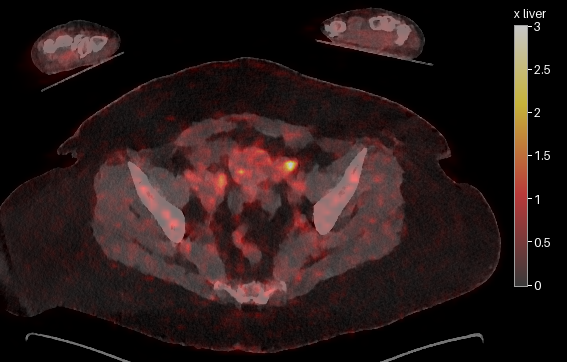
PET/CT with FDG, axial slice; PET fused with CT.
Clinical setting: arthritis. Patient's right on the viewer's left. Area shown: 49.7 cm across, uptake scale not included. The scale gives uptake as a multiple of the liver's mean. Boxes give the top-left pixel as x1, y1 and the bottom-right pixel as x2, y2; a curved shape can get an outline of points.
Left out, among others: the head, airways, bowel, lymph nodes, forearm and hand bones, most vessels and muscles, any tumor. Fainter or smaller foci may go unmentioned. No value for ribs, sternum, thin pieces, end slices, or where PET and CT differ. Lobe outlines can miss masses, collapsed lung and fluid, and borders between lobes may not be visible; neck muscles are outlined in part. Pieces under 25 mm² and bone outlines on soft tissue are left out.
Pelvic level.
On this slice:
Left external iliac artery: x1=297 y1=171 x2=303 y2=178
Right external iliac artery: x1=184 y1=170 x2=193 y2=179
Left external iliac vein: x1=291 y1=179 x2=303 y2=198
Right external iliac vein: x1=189 y1=176 x2=200 y2=190
Left gluteus maximus: outline 388,222 397,223 397,239 390,249 329,276 308,292 295,293 292,290 298,277 318,260; mean uptake 0.2 times the liver's
Right gluteus maximus: outline 98,226 147,253 194,271 210,283 213,293 200,295 179,282 152,275 115,258 101,244; mean uptake 0.2 times the liver's
Left gluteus medius: x1=343 y1=159 x2=397 y2=236; mean uptake 0.2 times the liver's
Right gluteus medius: x1=95 y1=173 x2=165 y2=250; mean uptake 0.2 times the liver's
Left gluteus minimus: outline 368,157 380,160 376,175 367,193 350,215 345,216 343,210 355,192 361,166; mean uptake 0.3 times the liver's
Right gluteus minimus: outline 118,166 130,177 137,196 153,214 159,230 144,221 124,198 114,175; mean uptake 0.1 times the liver's
Left iliopsoas: x1=301 y1=146 x2=358 y2=198; mean uptake 0.2 times the liver's
Right iliopsoas: x1=135 y1=159 x2=188 y2=204; mean uptake 0.2 times the liver's
Left ilium: outline 365,147 366,154 354,194 329,232 319,234 313,217 315,205 335,188 353,159; mean uptake 0.5 times the liver's
Right ilium: outline 129,161 142,170 159,195 182,213 183,235 177,243 167,237 155,216 141,201; mean uptake 0.5 times the liver's
Sacrum: x1=215 y1=282 x2=286 y2=304; mean uptake 0.4 times the liver's
Further areas of uptake in the abdomen or pelvis: x1=286 y1=161 x2=293 y2=169; peak above 3 times the liver's mean, the top of the scale.